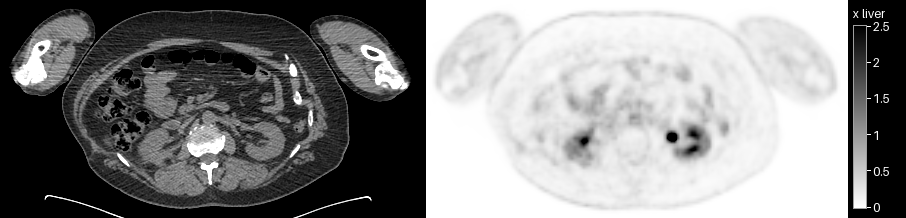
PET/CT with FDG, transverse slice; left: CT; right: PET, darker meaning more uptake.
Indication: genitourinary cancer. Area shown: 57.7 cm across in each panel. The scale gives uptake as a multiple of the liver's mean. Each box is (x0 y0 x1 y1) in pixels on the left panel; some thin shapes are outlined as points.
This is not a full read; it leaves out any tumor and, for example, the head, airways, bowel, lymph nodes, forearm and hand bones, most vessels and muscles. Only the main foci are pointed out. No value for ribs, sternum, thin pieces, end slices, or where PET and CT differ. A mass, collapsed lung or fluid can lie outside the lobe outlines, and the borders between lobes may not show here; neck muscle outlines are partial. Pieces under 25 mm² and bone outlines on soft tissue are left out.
Abdominal level.
| Structure | Location | Uptake |
|---|---|---|
| left kidney | (244 123 284 160) | mean uptake 1.4 times the liver's |
| right kidney | (141 130 171 163) | mean uptake 1.4 times the liver's |
| liver | (102 133 114 149) | - |
| pancreas | (177 104 192 116) | mean uptake 0.5 times the liver's |
| aorta | (201 112 215 124) | mean uptake 0.9 times the liver's |
| inferior vena cava | (181 121 188 127) | - |
| left deep back muscles | (214 163 262 189) | mean uptake 0.2 times the liver's |
| right deep back muscles | (156 170 205 193) | mean uptake 0.2 times the liver's |
| left psoas | (226 134 234 152) | mean uptake 0.1 times the liver's |
| right psoas | (180 145 188 159) | - |
| right humerus | (30 75 44 82) | - |
| vertebra | (189 141 223 156) and (201 163 217 183) | mean uptake 0.3 times the liver's |
| right rib | (117 153 127 164) | - |
| left ribs | (294 91 301 103) and (308 111 312 124) and (291 145 300 156) | - |
On PET there is increased uptake at (241 132 250 141), (262 146 271 152) and (264 131 272 137), in or next to the left kidney (highest among them: peak above 2.5 times the liver's mean, the top of the scale). Increased uptake in or close to the right kidney lies at (154 137 161 145); peak above 2.5 times the liver's mean, the top of the scale.